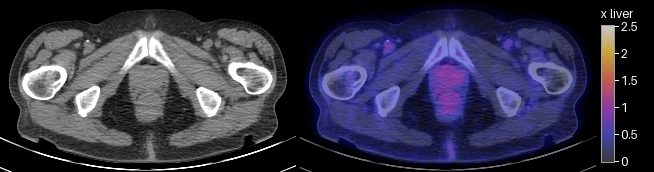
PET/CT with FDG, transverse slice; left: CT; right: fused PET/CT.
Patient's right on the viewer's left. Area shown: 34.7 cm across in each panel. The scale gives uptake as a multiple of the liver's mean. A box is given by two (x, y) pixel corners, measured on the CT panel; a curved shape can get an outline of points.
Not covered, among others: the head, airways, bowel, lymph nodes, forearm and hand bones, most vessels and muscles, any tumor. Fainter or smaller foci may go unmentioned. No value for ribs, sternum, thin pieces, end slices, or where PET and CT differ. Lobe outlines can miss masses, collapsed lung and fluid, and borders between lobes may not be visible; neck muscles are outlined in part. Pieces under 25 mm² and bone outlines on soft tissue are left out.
Pelvis.
[{"structure": "left gluteus maximus", "location": "(172, 100)-(263, 147)", "uptake": "mean uptake 0.3 times the liver's"}, {"structure": "right gluteus maximus", "location": "(28, 102)-(129, 145)", "uptake": "mean uptake 0.3 times the liver's"}, {"structure": "left iliopsoas", "location": "(225, 47)-(240, 57)"}, {"structure": "right iliopsoas", "location": "(56, 50)-(74, 65)", "uptake": "mean uptake 0.3 times the liver's"}, {"structure": "left ischium", "location": "(196, 87)-(220, 117)", "uptake": "mean uptake 0.4 times the liver's"}, {"structure": "left pubic bone", "location": "(149, 36)-(174, 72)", "uptake": "mean uptake 0.5 times the liver's"}, {"structure": "right ischium", "location": "(76, 86)-(99, 116)", "uptake": "mean uptake 0.4 times the liver's"}, {"structure": "right pubic bone", "location": "(121, 37)-(147, 72)", "uptake": "mean uptake 0.5 times the liver's"}, {"structure": "left femur", "location": "(229, 62)-(271, 93)", "uptake": "mean uptake 0.2 times the liver's"}, {"structure": "right femur", "location": "(22, 65)-(66, 99)", "uptake": "mean uptake 0.4 times the liver's"}]